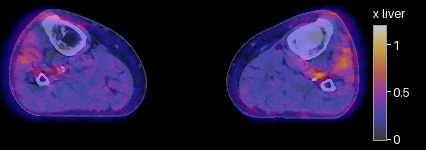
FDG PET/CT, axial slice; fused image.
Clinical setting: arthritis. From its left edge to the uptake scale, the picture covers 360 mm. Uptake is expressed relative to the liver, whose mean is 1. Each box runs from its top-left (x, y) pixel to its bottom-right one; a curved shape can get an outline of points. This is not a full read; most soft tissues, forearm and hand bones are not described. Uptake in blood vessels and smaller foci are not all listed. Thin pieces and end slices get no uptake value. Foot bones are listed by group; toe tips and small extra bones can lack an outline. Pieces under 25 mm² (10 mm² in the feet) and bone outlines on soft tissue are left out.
Lower legs.
Outlined structures:
- Left fibula: (321, 79) to (335, 91)
- Right fibula: (37, 73) to (48, 85)
- Left tibia: (287, 16) to (334, 58); about 0.2 x liver
- Right tibia: (41, 15) to (86, 55); about 0.2 x liver